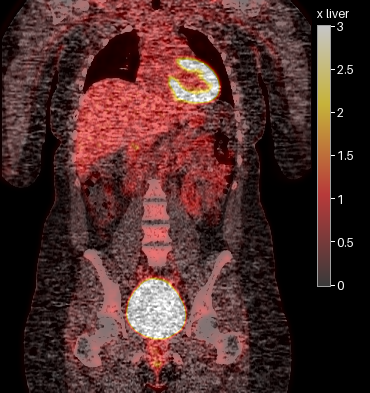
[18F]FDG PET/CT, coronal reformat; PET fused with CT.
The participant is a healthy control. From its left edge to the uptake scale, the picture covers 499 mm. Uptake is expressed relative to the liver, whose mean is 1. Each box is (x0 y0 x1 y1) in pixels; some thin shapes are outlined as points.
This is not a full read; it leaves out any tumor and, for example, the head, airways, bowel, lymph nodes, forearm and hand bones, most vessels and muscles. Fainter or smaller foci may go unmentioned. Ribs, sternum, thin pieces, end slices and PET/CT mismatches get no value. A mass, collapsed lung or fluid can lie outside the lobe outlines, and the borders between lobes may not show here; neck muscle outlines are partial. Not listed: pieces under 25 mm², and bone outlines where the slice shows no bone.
The plane lies in the middle of the trunk.
Anatomy and uptake:
- Urinary bladder: (160 318 170 325) and (144 318 153 323)
- Liver: (76 81 189 181); mean uptake on this slice 1.0 times the whole liver's mean
- Left lower lobe: (220 97 233 106)
- Right lower lobe: (83 76 103 91)
- Right middle lobe: (86 57 139 83); mean uptake 0.3 times the liver's
- Left upper lobe: outline 180,28 203,35 213,49 217,51 228,78 231,96 221,97 222,88 218,79 190,49 188,41 180,33; mean uptake 0.3 times the liver's
- Right upper lobe: (95 31 139 61); mean uptake 0.2 times the liver's
- Pancreas: (174 135 196 153); mean uptake 0.7 times the liver's
- Stomach: (180 107 216 143); mean uptake 0.7 times the liver's
- Myocardium: outline 183,59 201,63 215,76 218,91 217,96 211,102 185,102 184,100 176,99 169,90 170,79 173,86 191,100 205,100 214,91 213,82 203,69 195,65 177,64 179,60; above 3 times the liver's mean, the top of the scale
- Right atrium: (138 62 167 91); mean uptake 0.8 times the liver's
- Left ventricle: (169 63 213 99); mean uptake 1.7 times the liver's
- Right ventricle: (161 87 173 97)
- Aorta: (158 141 169 176) and (161 32 165 36); mean uptake 0.8 times the liver's
- Left iliac vein: (167 254 179 281)
- Right iliac vein: (138 265 140 270)
- Inferior vena cava: (133 144 146 187); mean uptake 0.8 times the liver's
- Pulmonary artery: (168 40 181 55); mean uptake 0.8 times the liver's
- Left gluteus maximus: (228 374 245 392); mean uptake 0.2 times the liver's
- Right gluteus maximus: (70 368 84 392) and (68 318 69 325); mean uptake 0.2 times the liver's
- Left gluteus medius: (218 261 243 327); mean uptake 0.2 times the liver's
- Right gluteus medius: (68 260 95 341); mean uptake 0.3 times the liver's
- Left gluteus minimus: (214 282 228 326); mean uptake 0.3 times the liver's
- Right gluteus minimus: outline 96,280 98,280 102,290 102,303 95,317 83,333 82,331 87,326 92,310; mean uptake 0.3 times the liver's
- Left iliopsoas: (168 196 215 294); mean uptake 0.2 times the liver's
- Right iliopsoas: (97 199 142 288); mean uptake 0.2 times the liver's
- Left ilium and acetabulum: outline 222,251 229,251 231,257 218,271 213,280 210,297 211,307 215,312 215,316 213,320 202,319 199,322 192,323 188,336 185,333 186,324 190,317 195,296 212,272 214,262; mean uptake 0.5 times the liver's
- Left inferior pubic (ischiopubic) ramus: (171 352 181 364)
- Right ilium and acetabulum: outline 87,249 92,249 95,252 109,279 117,284 119,305 123,323 126,327 126,336 122,336 120,328 111,320 100,320 97,316 103,304 104,290 96,268 87,257 83,256 84,251; mean uptake 0.5 times the liver's
- Right inferior pubic (ischiopubic) ramus: (131 352 140 363)
- Right clavicle: (96 0 104 2)
- Left femur: (194 317 240 364); mean uptake 0.3 times the liver's
- Right femur: (74 318 117 367); mean uptake 0.2 times the liver's
- Left humerus: (239 0 260 17); mean uptake 0.3 times the liver's
- Right humerus: (49 0 72 24); mean uptake 0.3 times the liver's
- Left scapula: (222 0 241 14); mean uptake 0.4 times the liver's
- Right scapula: (73 0 88 11); mean uptake 0.5 times the liver's
- Vertebrae (parts of four levels): (144 180 164 197) and (143 202 168 219) and (141 224 170 242) and (143 246 170 266); mean uptake 0.8 times the liver's
- Right ribs: (122 26 131 31) and (103 40 107 44) and (88 56 93 62) and (82 69 86 75) and (79 82 82 88) and (79 97 82 105) and (73 110 76 119) and (72 131 75 138) and (72 154 74 162) and (76 180 79 185)
- Left ribs: (183 23 194 28) and (208 35 213 42) and (221 53 224 59) and (226 67 229 74) and (230 82 234 90) and (233 95 237 105) and (235 111 239 119) and (237 132 240 140) and (237 155 240 165) and (232 183 235 188)
Increased uptake in or close to the urinary bladder lies at (127 279 184 338); peak above 3 times the liver's mean, the top of the scale. The bladder's uptake reaches beyond its CT outline.